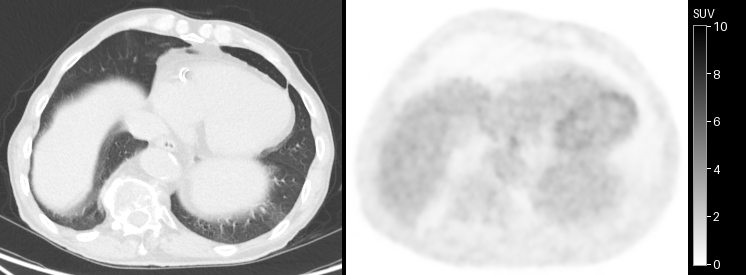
PET/CT with FDG, transverse slice (lung window); CT on the left, PET in inverted gray scale on the right.
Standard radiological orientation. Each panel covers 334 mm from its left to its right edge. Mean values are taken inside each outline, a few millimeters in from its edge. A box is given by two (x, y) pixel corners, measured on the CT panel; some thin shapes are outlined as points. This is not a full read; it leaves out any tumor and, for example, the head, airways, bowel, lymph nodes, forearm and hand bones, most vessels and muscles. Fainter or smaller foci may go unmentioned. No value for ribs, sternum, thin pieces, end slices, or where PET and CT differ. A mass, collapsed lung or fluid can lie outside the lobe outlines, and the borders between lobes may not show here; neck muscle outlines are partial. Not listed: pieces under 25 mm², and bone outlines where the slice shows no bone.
Lower chest and upper abdomen.
| Structure | Location | Uptake |
|---|---|---|
| liver | (33, 82)-(143, 207) | SUVmean 2.3 |
| left lower lobe | outline (266, 148) (306, 173) (293, 207) (269, 231) (240, 243) (224, 243) (190, 231) (170, 211) (172, 193) (176, 193) (187, 212) (200, 218) (229, 218) (256, 207) (263, 201) (269, 186) (266, 170) (257, 160) | SUVmean 0.9 |
| right lower lobe | outline (118, 122) (133, 138) (143, 139) (148, 143) (139, 152) (121, 161) (100, 187) (97, 201) (105, 210) (103, 220) (82, 231) (76, 231) (50, 220) (41, 211) (30, 190) (27, 175) (29, 174) (30, 156) (32, 159) (31, 190) (35, 198) (53, 213) (69, 212) (80, 204) (92, 189) (93, 175) (101, 145) (110, 128) and outline (58, 85) (86, 89) (79, 97) (55, 110) (51, 123) (32, 146) (40, 127) (41, 113) | SUVmean 0.9 |
| right middle lobe | (58, 30)-(189, 94) | SUVmean 0.3 |
| left upper lobe | outline (221, 47) (246, 48) (259, 53) (299, 93) (308, 111) (316, 147) (306, 172) (270, 149) (285, 139) (294, 127) (295, 107) (287, 88) | SUVmean 0.4 |
| spleen | (190, 158)-(262, 212) | SUVmean 2.0 |
| myocardium | outline (260, 83) (274, 86) (288, 98) (291, 117) (286, 129) (268, 146) (247, 154) (226, 156) (210, 151) (200, 136) (204, 115) (236, 90) | SUVmean 2.2 |
| right atrium | (151, 78)-(193, 129) | SUVmean 1.8 |
| left ventricle | (214, 91)-(283, 143) | SUVmean 2.3 |
| right ventricle | (179, 63)-(261, 119) | SUVmean 1.8 |
| aorta | (140, 147)-(179, 180) | SUVmean 1.8 |
| inferior vena cava | (127, 111)-(166, 138) | SUVmean 1.9 |
| left deep back muscles | (148, 235)-(206, 255) | SUVmean 0.8 |
| right deep back muscles | (90, 237)-(136, 256) | SUVmean 0.9 |
| sternum | (181, 33)-(202, 41) | - |
| vertebrae (parts of two levels) | (107, 179)-(160, 235) and (140, 245)-(145, 253) | SUVmean 1.5 |
| right ribs | (61, 54)-(79, 71) and (35, 97)-(46, 116) and (24, 139)-(31, 158) and (21, 176)-(28, 195) and (40, 215)-(56, 232) and (77, 232)-(98, 240) | - |
| left ribs | (273, 58)-(278, 65) and (302, 94)-(315, 116) and (316, 138)-(323, 159) and (301, 182)-(309, 202) and (159, 207)-(172, 224) and (270, 221)-(287, 238) and (214, 246)-(235, 255) | - |